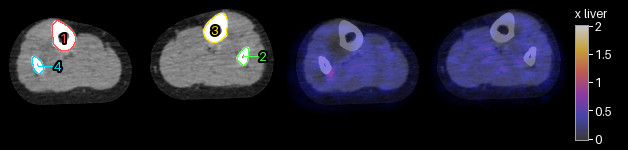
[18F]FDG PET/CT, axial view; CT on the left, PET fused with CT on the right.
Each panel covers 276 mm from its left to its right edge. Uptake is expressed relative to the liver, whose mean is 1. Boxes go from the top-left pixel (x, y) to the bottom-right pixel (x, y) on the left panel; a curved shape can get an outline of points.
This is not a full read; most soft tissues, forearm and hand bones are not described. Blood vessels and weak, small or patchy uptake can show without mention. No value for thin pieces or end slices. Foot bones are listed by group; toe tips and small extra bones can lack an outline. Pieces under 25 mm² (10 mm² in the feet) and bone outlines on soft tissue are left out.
The slice passes through the lower legs.
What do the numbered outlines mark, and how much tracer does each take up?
1: right tibia, mean uptake 0.2 times the liver's
2: left fibula
3: left tibia, mean uptake 0.1 times the liver's
4: right fibula